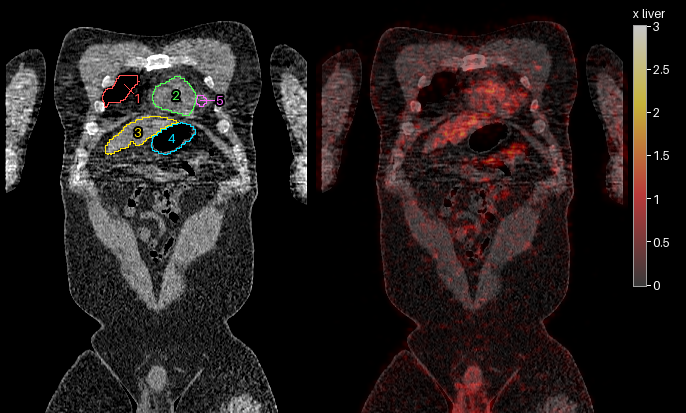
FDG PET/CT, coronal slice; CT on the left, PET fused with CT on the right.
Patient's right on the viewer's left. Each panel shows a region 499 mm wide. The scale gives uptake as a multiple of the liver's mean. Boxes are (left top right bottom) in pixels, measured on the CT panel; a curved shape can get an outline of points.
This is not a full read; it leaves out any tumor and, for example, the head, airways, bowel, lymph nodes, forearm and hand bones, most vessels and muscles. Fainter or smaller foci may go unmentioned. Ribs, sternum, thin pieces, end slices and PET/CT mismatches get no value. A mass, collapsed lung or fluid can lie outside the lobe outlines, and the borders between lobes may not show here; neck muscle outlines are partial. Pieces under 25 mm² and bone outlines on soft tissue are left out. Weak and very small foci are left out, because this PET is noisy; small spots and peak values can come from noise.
The plane lies in the front part of the trunk.
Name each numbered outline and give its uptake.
1: right middle lobe, mean uptake 0.1 times the liver's
2: right ventricle, mean uptake 0.7 times the liver's
3: liver, mean uptake on this slice 0.8 times the whole liver's mean
4: stomach, mean uptake 0.1 times the liver's
5: myocardium
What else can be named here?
Right upper lobe: (126 73 134 74)
Sternum: (146 54 169 71)
Right rib: (86 123 91 129)
Left ribs: (205 76 212 85) and (215 100 220 107)